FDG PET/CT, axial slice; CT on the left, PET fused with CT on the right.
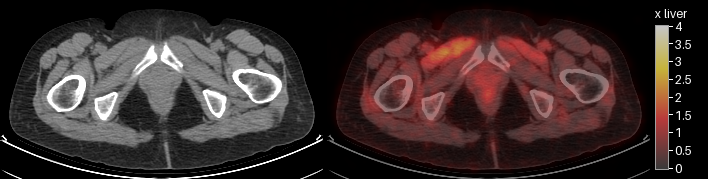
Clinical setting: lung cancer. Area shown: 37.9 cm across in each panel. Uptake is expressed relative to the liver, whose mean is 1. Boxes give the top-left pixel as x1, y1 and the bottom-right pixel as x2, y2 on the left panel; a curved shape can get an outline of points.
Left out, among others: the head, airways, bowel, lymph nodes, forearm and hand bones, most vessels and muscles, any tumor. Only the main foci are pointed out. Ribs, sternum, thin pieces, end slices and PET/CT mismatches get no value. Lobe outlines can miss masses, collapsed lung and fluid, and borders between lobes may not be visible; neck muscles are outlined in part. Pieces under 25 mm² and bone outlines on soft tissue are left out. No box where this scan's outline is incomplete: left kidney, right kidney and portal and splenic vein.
Pelvis.
| Structure | Location | Uptake |
|---|---|---|
| left gluteus maximus | x1=183 y1=103 x2=282 y2=141 | mean uptake 0.4 times the liver's |
| right gluteus maximus | x1=42 y1=111 x2=148 y2=145 | mean uptake 0.4 times the liver's |
| left iliopsoas | x1=228 y1=51 x2=246 y2=65 | - |
| right iliopsoas | x1=75 y1=59 x2=89 y2=74 | - |
| left ischium | x1=203 y1=90 x2=226 y2=117 | mean uptake 0.6 times the liver's |
| left pubic bone | x1=161 y1=44 x2=181 y2=72 | mean uptake 0.6 times the liver's |
| right ischium | x1=94 y1=92 x2=116 y2=119 | mean uptake 0.6 times the liver's |
| right pubic bone | outline 152,46 156,59 140,72 133,75 134,69 | - |
| left femur | x1=232 y1=68 x2=280 y2=102 | mean uptake 0.3 times the liver's |
| right femur | x1=46 y1=74 x2=85 y2=111 | mean uptake 0.5 times the liver's |
There is also increased uptake at x1=128 y1=45 x2=134 y2=52 and x1=113 y1=49 x2=121 y2=54 (highest among them: peak uptake 2.2 times the liver's mean).